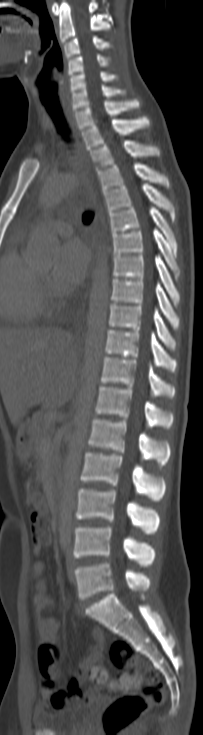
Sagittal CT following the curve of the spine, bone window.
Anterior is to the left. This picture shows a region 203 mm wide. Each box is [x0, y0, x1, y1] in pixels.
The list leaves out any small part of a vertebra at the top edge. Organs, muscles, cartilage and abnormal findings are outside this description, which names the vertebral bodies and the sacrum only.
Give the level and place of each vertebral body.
[{"structure": "C1", "location": "[52, 3, 58, 14] (front arch)"}, {"structure": "C2", "location": "[60, 3, 74, 41] (with the dens)"}, {"structure": "C3", "location": "[64, 40, 78, 55]"}, {"structure": "C4", "location": "[68, 58, 83, 71]"}, {"structure": "C5", "location": "[70, 75, 84, 89]"}, {"structure": "C6", "location": "[73, 93, 87, 107]"}, {"structure": "C7", "location": "[76, 111, 92, 126]"}, {"structure": "T1", "location": "[84, 129, 100, 146]"}, {"structure": "T2", "location": "[91, 149, 111, 166]"}, {"structure": "T3", "location": "[101, 168, 122, 187]"}, {"structure": "T4", "location": "[106, 189, 130, 209]"}, {"structure": "T5", "location": "[110, 210, 137, 230]"}, {"structure": "T6", "location": "[114, 234, 141, 251]"}, {"structure": "T7", "location": "[114, 258, 142, 275]"}, {"structure": "T8", "location": "[112, 282, 141, 302]"}, {"structure": "T9", "location": "[109, 306, 140, 328]"}, {"structure": "T10", "location": "[106, 330, 137, 353]"}, {"structure": "T11", "location": "[101, 357, 136, 383]"}, {"structure": "T12", "location": "[97, 387, 131, 415]"}, {"structure": "L1", "location": "[91, 420, 125, 449]"}, {"structure": "L2", "location": "[82, 453, 120, 482]"}, {"structure": "L3", "location": "[78, 489, 114, 518]"}, {"structure": "L4", "location": "[75, 528, 109, 554]"}, {"structure": "L5", "location": "[76, 564, 112, 596]"}, {"structure": "sacrum and coccyx", "location": "[85, 591, 182, 713]"}]